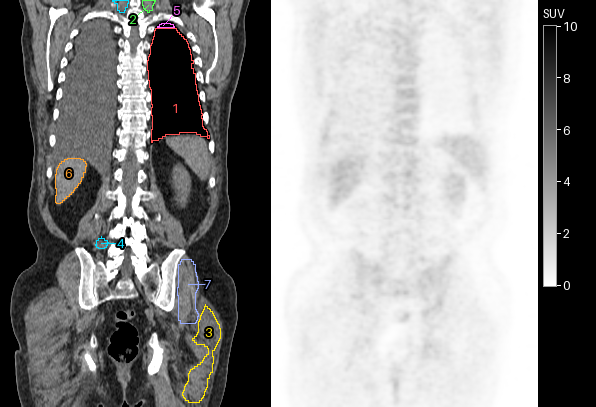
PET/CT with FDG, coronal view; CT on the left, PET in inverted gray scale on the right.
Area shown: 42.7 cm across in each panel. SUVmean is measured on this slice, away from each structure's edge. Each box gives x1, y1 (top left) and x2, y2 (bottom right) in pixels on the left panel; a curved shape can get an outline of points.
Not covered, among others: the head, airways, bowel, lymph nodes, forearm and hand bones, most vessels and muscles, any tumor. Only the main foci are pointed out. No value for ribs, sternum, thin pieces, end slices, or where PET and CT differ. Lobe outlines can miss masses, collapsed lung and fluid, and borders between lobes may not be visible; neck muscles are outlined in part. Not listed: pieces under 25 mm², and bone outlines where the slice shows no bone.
The plane lies in the back part of the trunk.
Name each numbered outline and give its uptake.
1: left lower lobe, SUVmean 0.5
2: left deep back muscles
3: left gluteus maximus, SUVmean 0.6
4: right deep back muscles, SUVmean 0.8
5: left upper lobe
6: liver, SUVmean 2.2
7: left gluteus medius, SUVmean 0.7
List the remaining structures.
Left kidney: x1=171 y1=163 x2=190 y2=207
Spleen: x1=166 y1=135 x2=209 y2=179; SUVmean 1.7
Right gluteus maximus: x1=25 y1=287 x2=73 y2=406; SUVmean 0.6
Right gluteus medius: x1=56 y1=251 x2=78 y2=308; SUVmean 0.7
Left ilium: x1=156 y1=249 x2=184 y2=310; SUVmean 1.5
Left hip bone: x1=147 y1=332 x2=162 y2=374; SUVmean 1.1
Right ilium: x1=75 y1=248 x2=94 y2=308; SUVmean 1.4
Right ischium: x1=84 y1=353 x2=95 y2=370
Right hip bone: x1=89 y1=336 x2=96 y2=348
Sacrum: x1=94 y1=261 x2=136 y2=305 and x1=135 y1=263 x2=160 y2=303; SUVmean 1.4
Left scapula: outline 205,0 212,0 213,2 213,27 217,41 215,65 209,71 207,82 205,80 206,73 211,67 215,55 213,28 209,22 197,14 194,8 194,4 201,6; SUVmean 1.1
Right scapula: outline 51,6 56,9 64,8 66,12 60,14 52,24 48,38 48,68 52,83 52,87 48,89 46,47 50,27 49,9; SUVmean 1.2
Vertebrae (parts of 17 levels): x1=130 y1=0 x2=139 y2=7 and x1=111 y1=4 x2=114 y2=7 and x1=126 y1=8 x2=143 y2=18 and x1=115 y1=15 x2=130 y2=27 and x1=138 y1=15 x2=154 y2=29 and x1=124 y1=28 x2=129 y2=37 and x1=139 y1=28 x2=146 y2=37 and x1=124 y1=41 x2=129 y2=44 and x1=139 y1=41 x2=144 y2=44 and x1=124 y1=45 x2=144 y2=59 and x1=120 y1=58 x2=143 y2=78 and x1=120 y1=77 x2=143 y2=83 and x1=121 y1=84 x2=144 y2=97 and x1=120 y1=99 x2=146 y2=112 and x1=121 y1=114 x2=146 y2=130 and x1=119 y1=131 x2=144 y2=147 and x1=117 y1=148 x2=125 y2=160 and x1=135 y1=150 x2=143 y2=162 and x1=114 y1=169 x2=121 y2=179 and x1=138 y1=171 x2=144 y2=181 and x1=106 y1=186 x2=124 y2=217 and x1=131 y1=188 x2=152 y2=215 and x1=109 y1=206 x2=116 y2=218 and x1=138 y1=206 x2=147 y2=218 and x1=95 y1=214 x2=97 y2=217 and x1=156 y1=214 x2=160 y2=220 and x1=114 y1=216 x2=141 y2=239 and x1=141 y1=225 x2=148 y2=241 and x1=109 y1=229 x2=113 y2=237 and x1=112 y1=238 x2=144 y2=256 and x1=108 y1=246 x2=122 y2=267 and x1=131 y1=246 x2=149 y2=267; SUVmean 1.7
Right ribs: x1=82 y1=11 x2=114 y2=22 and x1=114 y1=26 x2=121 y2=33 and x1=70 y1=30 x2=76 y2=38 and x1=119 y1=38 x2=123 y2=48 and x1=65 y1=43 x2=70 y2=52 and x1=119 y1=51 x2=122 y2=61 and x1=61 y1=58 x2=66 y2=68 and x1=58 y1=73 x2=64 y2=82 and x1=56 y1=88 x2=61 y2=98 and x1=119 y1=96 x2=120 y2=102 and x1=53 y1=109 x2=57 y2=119 and x1=118 y1=111 x2=121 y2=119 and x1=117 y1=129 x2=119 y2=134 and x1=49 y1=135 x2=53 y2=145 and x1=113 y1=150 x2=116 y2=157 and x1=47 y1=167 x2=50 y2=177
Left ribs: x1=157 y1=13 x2=182 y2=25 and x1=147 y1=26 x2=152 y2=31 and x1=188 y1=34 x2=195 y2=42 and x1=144 y1=41 x2=149 y2=50 and x1=192 y1=47 x2=198 y2=53 and x1=142 y1=54 x2=146 y2=63 and x1=194 y1=58 x2=201 y2=67 and x1=142 y1=64 x2=144 y2=74 and x1=196 y1=71 x2=202 y2=83 and x1=144 y1=81 x2=146 y2=87 and x1=199 y1=92 x2=204 y2=102 and x1=147 y1=96 x2=149 y2=102 and x1=146 y1=111 x2=149 y2=119 and x1=203 y1=113 x2=207 y2=123 and x1=147 y1=133 x2=149 y2=138 and x1=210 y1=141 x2=213 y2=153 and x1=144 y1=152 x2=147 y2=158 and x1=210 y1=178 x2=213 y2=187